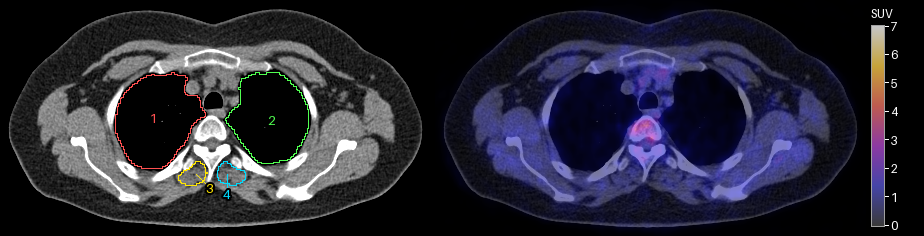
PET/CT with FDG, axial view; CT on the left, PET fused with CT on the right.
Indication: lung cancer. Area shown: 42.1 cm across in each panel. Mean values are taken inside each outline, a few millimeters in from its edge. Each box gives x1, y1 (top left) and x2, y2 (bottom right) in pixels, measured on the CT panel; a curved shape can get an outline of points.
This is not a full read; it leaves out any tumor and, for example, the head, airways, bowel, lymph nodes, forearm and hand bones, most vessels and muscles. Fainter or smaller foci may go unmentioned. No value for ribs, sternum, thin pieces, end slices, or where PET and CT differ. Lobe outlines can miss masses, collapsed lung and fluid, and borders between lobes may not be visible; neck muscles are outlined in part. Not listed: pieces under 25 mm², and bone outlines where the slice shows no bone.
Thoracic level.
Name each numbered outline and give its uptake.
1: right upper lobe, SUVmean 0.4
2: left upper lobe, SUVmean 0.3
3: right deep back muscles, SUVmean 0.9
4: left deep back muscles, SUVmean 0.8
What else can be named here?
Left scapula: outline 342,139 354,141 355,147 342,151 331,168 309,186 309,197 296,199 278,195 282,185 290,188 304,185 326,169; SUVmean 1.2
Right scapula: outline 73,137 83,137 91,163 119,188 136,195 137,198 121,199 118,190 87,162 84,149 72,144
Sternum: x1=184 y1=49 x2=240 y2=67
Vertebrae (parts of two levels): x1=195 y1=115 x2=225 y2=140 and x1=194 y1=146 x2=204 y2=148 and outline 218,147 228,147 230,153 220,158 208,179 209,167 205,160 195,153 195,149 214,152 and x1=232 y1=157 x2=240 y2=166 and x1=183 y1=158 x2=193 y2=169; SUVmean 2.4
Right ribs: x1=149 y1=64 x2=161 y2=73 and x1=108 y1=89 x2=122 y2=125 and outline 187,148 180,169 162,179 147,179 164,170 and x1=118 y1=161 x2=137 y2=177
Left ribs: x1=303 y1=87 x2=316 y2=117 and x1=239 y1=150 x2=270 y2=175 and x1=286 y1=154 x2=307 y2=169